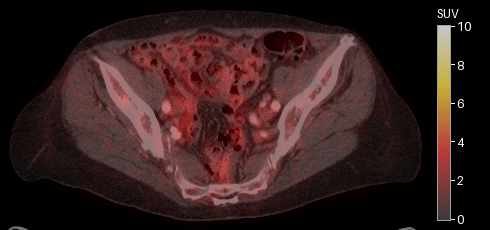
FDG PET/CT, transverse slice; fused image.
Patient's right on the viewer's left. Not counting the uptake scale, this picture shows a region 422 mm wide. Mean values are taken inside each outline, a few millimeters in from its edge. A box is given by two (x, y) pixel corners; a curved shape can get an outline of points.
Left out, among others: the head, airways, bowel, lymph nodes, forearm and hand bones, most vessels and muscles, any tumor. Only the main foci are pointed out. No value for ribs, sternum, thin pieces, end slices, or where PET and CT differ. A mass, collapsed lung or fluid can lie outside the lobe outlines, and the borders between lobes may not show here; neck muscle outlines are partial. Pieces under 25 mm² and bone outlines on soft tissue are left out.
Pelvic level.
The left iliac artery is at (271, 100)-(279, 110). Right iliac artery at (162, 100)-(170, 111). Left iliac vein: (259, 108)-(273, 120). Right iliac vein at (171, 103)-(181, 114). Left gluteus maximus outline (345, 132) (352, 132) (356, 137) (355, 147) (349, 153) (287, 187) (275, 191) (268, 188) (302, 152): SUVmean 0.7. Right gluteus maximus outline (74, 129) (99, 135) (136, 152) (172, 180) (186, 200) (180, 204) (149, 183) (86, 153) (74, 140): SUVmean 0.7. Left gluteus medius, outline (362, 60) (369, 64) (373, 78) (372, 99) (364, 116) (346, 127) (302, 142) (316, 115) (347, 90) (354, 69), SUVmean 0.8. Right gluteus medius outline (73, 72) (81, 74) (96, 105) (118, 121) (138, 141) (138, 147) (110, 134) (77, 127) (68, 120) (65, 83): SUVmean 0.9. Left gluteus minimus, outline (348, 51) (353, 51) (356, 59) (346, 85) (321, 110) (311, 113) (333, 87) (340, 60), SUVmean 0.9. Right gluteus minimus, outline (85, 64) (90, 64) (98, 72) (105, 90) (127, 115) (132, 127) (126, 127) (103, 105) (83, 73), SUVmean 0.9. Left iliopsoas, (273, 44)-(335, 100), SUVmean 1.0. The right iliopsoas is at outline (105, 52) (129, 61) (142, 72) (158, 75) (162, 94) (156, 105) (148, 105) (103, 59), SUVmean 1.1. The left ilium is at outline (345, 35) (353, 37) (353, 43) (339, 60) (332, 87) (307, 112) (292, 147) (275, 161) (273, 167) (271, 155) (273, 157) (276, 151) (283, 109) (314, 79), SUVmean 1.4. Right ilium outline (94, 58) (115, 69) (152, 109) (162, 137) (162, 157) (154, 156) (152, 151) (143, 147) (136, 126) (106, 88) (99, 61): SUVmean 1.5. The sacrum is at outline (268, 160) (266, 187) (256, 193) (237, 193) (236, 202) (227, 200) (224, 204) (214, 204) (212, 193) (196, 199) (185, 197) (176, 180) (179, 172) (188, 183) (202, 188) (210, 184) (247, 183) (259, 174), SUVmean 1.4.